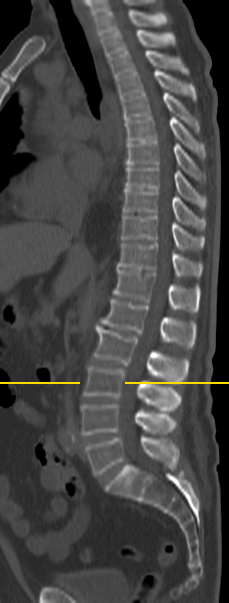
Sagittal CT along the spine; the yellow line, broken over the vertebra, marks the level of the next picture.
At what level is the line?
The line crosses the L3 vertebral body.
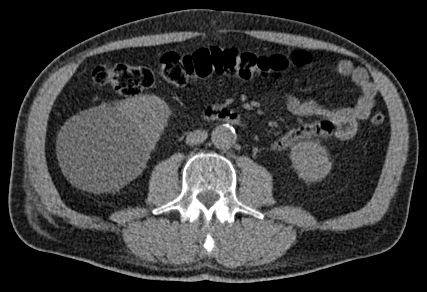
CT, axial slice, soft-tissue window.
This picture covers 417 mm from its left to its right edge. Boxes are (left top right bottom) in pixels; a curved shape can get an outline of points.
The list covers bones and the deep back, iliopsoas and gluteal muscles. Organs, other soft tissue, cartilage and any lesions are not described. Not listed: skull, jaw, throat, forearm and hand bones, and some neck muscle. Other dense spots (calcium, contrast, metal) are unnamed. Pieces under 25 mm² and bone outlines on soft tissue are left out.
[{"structure": "part of L2", "location": "(204 238 213 249) and (190 210 197 220) and (217 210 223 221)"}, {"structure": "L3 vertebra", "location": "(154 154 262 221)"}, {"structure": "left deep back muscles", "location": "(217 218 291 264)"}, {"structure": "right deep back muscles", "location": "(126 214 202 261)"}, {"structure": "left psoas", "location": "(238 157 271 206)"}, {"structure": "right psoas", "location": "(149 157 179 201)"}]